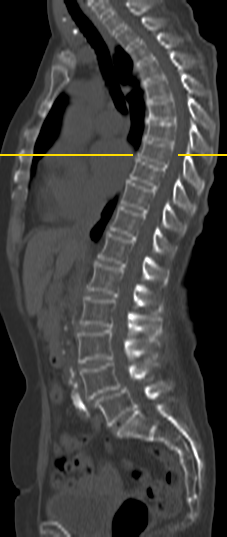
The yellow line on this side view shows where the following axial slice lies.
The slice is at T8.
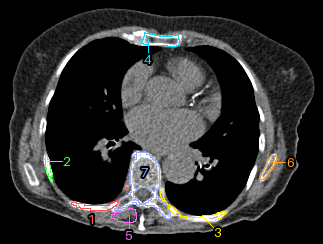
CT, axial slice, soft-tissue window.
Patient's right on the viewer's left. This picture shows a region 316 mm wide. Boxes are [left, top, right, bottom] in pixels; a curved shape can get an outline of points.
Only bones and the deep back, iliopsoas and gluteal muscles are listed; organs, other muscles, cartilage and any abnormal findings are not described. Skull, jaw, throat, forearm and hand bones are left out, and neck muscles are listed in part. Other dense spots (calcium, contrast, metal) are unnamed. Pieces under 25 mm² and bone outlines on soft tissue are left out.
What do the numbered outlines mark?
1: right 8th rib
2: right 7th rib
3: left 8th rib
4: sternum
5: right deep back muscles
6: left scapula
7: T8 vertebra
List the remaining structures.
Part of T7: [139, 214, 144, 230]
Left 4th rib: [240, 63, 256, 90]
Left 5th rib: [259, 108, 264, 121]
Left 6th rib: [259, 134, 264, 150]
Left 7th rib: [247, 166, 255, 190]
Right 4th rib: [57, 51, 75, 74]
Right 5th rib: [45, 91, 53, 104]
Right 6th rib: [40, 118, 45, 134]
Right scapula: [25, 164, 37, 184]
Left deep back muscles: [147, 211, 176, 227]